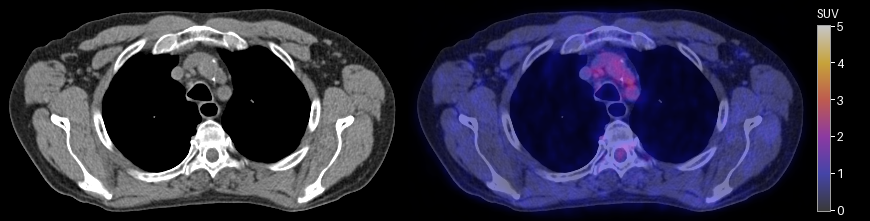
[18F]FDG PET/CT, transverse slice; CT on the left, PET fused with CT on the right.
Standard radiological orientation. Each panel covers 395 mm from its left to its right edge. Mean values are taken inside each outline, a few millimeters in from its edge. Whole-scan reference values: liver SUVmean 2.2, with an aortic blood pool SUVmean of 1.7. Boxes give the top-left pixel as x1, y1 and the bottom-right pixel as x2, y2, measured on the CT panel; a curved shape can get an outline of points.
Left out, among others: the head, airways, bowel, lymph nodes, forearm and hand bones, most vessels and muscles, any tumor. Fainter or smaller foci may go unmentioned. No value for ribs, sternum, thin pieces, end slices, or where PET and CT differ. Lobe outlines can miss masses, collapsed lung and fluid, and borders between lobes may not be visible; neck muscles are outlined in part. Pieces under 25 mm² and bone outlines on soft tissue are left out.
Chest.
The upper lobe of the left lung is at x1=222 y1=49 x2=308 y2=160, mean SUV 0.4, well below the liver. Upper lobe of the right lung, x1=103 y1=55 x2=199 y2=171, mean SUV 0.4, well below the liver. Left paraspinal muscles, x1=217 y1=169 x2=247 y2=188, mean SUV 0.9. The right paraspinal muscles are at x1=179 y1=169 x2=208 y2=190, mean SUV 0.8. Left scapula outline 347,116 353,120 341,131 339,151 322,175 324,188 310,198 299,201 303,188 318,177 336,152 338,138 335,124 338,119: mean SUV 0.6. The right scapula is at outline 52,115 68,120 72,152 103,183 110,197 80,186 82,170 68,148 65,131 51,120, mean SUV 0.6. Sternum at x1=173 y1=26 x2=224 y2=47. Vertebrae (parts of two levels) at x1=196 y1=120 x2=224 y2=139 and x1=186 y1=138 x2=242 y2=176. Right ribs at x1=114 y1=40 x2=144 y2=71 and x1=94 y1=114 x2=111 y2=148 and outline 193,140 196,143 195,154 182,172 175,176 146,181 132,174 153,174 174,168 186,157. The left ribs are at x1=239 y1=37 x2=247 y2=48 and x1=269 y1=43 x2=293 y2=70 and x1=309 y1=100 x2=319 y2=130 and x1=228 y1=138 x2=233 y2=150 and outline 303,148 307,148 307,150 296,164 282,170 272,170 269,167 284,160 289,155 301,151.